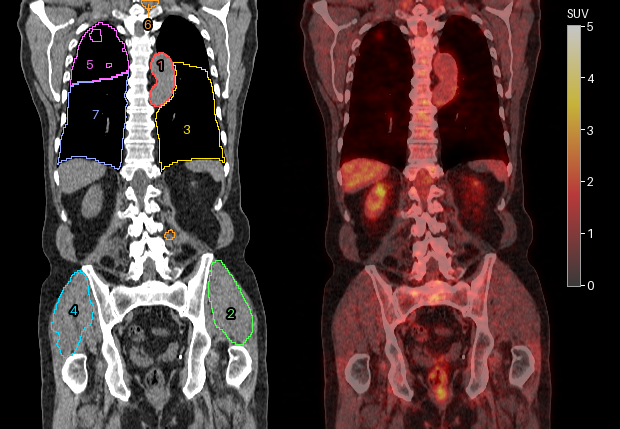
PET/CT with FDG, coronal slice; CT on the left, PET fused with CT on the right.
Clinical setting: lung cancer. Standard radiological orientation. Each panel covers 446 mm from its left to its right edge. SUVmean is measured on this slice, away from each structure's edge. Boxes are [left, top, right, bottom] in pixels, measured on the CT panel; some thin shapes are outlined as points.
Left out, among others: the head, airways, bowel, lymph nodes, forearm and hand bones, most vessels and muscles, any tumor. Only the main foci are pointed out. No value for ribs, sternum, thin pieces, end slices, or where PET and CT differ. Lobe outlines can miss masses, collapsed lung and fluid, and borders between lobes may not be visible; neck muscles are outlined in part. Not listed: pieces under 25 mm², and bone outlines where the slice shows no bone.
The plane lies in the back part of the trunk.
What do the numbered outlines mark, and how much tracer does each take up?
1: aorta, mean SUV 1.6
2: left gluteus medius, mean SUV 0.8
3: lower lobe of the left lung, mean SUV 0.4
4: right gluteus medius, mean SUV 0.8
5: upper lobe of the right lung, mean SUV 0.4
6: left paraspinal muscles, mean SUV 1.5
7: lower lobe of the right lung, mean SUV 0.5
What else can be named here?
Right kidney: [82, 185, 101, 216]; mean SUV 2.3
Liver: [58, 159, 105, 194]; mean SUV 2.1
Upper lobe of the left lung: [157, 17, 207, 70]; mean SUV 0.3
Spleen: [185, 161, 222, 181]; mean SUV 1.1
Right paraspinal muscles: [111, 0, 130, 12]; mean SUV 1.6
Left gluteus maximus: [225, 401, 240, 422]
Right gluteus maximus: [84, 408, 92, 422] and [53, 332, 58, 342]
Left gluteus minimus: [211, 328, 216, 332]
Left iliac bone and ischium: [182, 253, 212, 398]; mean SUV 0.9
Right pelvic bone: outline 84,264 90,264 97,278 108,288 111,306 118,320 110,328 111,340 118,354 123,383 130,392 127,400 121,400 112,394 106,381 105,373 108,363 102,353 103,333 100,317 98,316 98,303 89,279 82,271; mean SUV 0.9
Sacrum: [110, 281, 186, 319]; mean SUV 1.4
Left femur: [226, 345, 250, 387]; mean SUV 0.4
Right femur: [62, 354, 86, 396]; mean SUV 0.4
Left scapula: outline 226,2 228,2 228,6 225,15 225,27 229,52 229,74 227,96 223,96 222,92 225,89 228,76 225,28 216,16 210,14 207,10 203,12 202,7 219,9; mean SUV 0.8
Right scapula: outline 38,0 42,2 44,12 48,20 53,24 62,24 63,21 68,19 73,19 74,21 73,23 68,23 63,31 56,30 48,51 50,85 53,91 58,94 58,100 54,98 49,85 47,51 51,34 49,28 33,12 30,6 32,2 37,2; mean SUV 0.6
Vertebrae (parts of 18 levels): [132, 0, 138, 1] and [129, 4, 142, 14] and outline 157,6 160,7 160,12 150,17 150,23 148,21 135,20 125,25 122,18 117,18 112,14 112,11 116,9 125,19 131,15 137,17 138,15 148,15 and [143, 22, 150, 33] and [127, 24, 133, 33] and [141, 36, 146, 38] and [131, 39, 149, 53] and [131, 54, 148, 68] and [130, 67, 146, 81] and [129, 82, 147, 95] and [130, 96, 149, 108] and [127, 111, 153, 125] and [126, 126, 153, 141] and [125, 146, 152, 162] and [122, 163, 156, 181] and [145, 185, 160, 213] and [125, 187, 135, 199] and [150, 200, 158, 211] and outline 131,202 133,216 137,217 140,212 144,212 147,217 151,217 155,225 155,231 151,233 148,231 143,222 138,235 134,235 131,217 118,216 117,212 124,212 and [134, 204, 137, 213] and [156, 223, 161, 229] and [128, 225, 132, 235] and [133, 232, 158, 256] and outline 159,238 163,240 166,250 171,254 167,254 164,250 160,255 163,257 160,263 156,263 156,260 147,254 146,258 142,260 140,269 137,269 134,257 129,256 129,245 132,245 136,257 142,257 145,251 150,251 155,255 159,252 and [156, 257, 181, 278] and [120, 262, 142, 278] and [143, 281, 160, 284]; mean SUV 1.6
Right ribs: [76, 24, 86, 33] and [118, 24, 123, 33] and [69, 39, 75, 50] and [126, 39, 129, 46] and [65, 56, 71, 66] and [63, 71, 69, 81] and [62, 90, 66, 102] and [61, 112, 64, 125] and [55, 139, 58, 151] and [54, 172, 58, 183] and [62, 212, 64, 220]
Left ribs: [189, 15, 197, 21] and [152, 22, 160, 29] and [201, 30, 208, 40] and [150, 36, 154, 44] and [207, 49, 212, 57] and [211, 66, 216, 76] and [214, 84, 218, 96] and [216, 107, 220, 119] and [220, 131, 225, 143] and [224, 163, 227, 175] and [154, 169, 158, 177] and [216, 200, 220, 209]